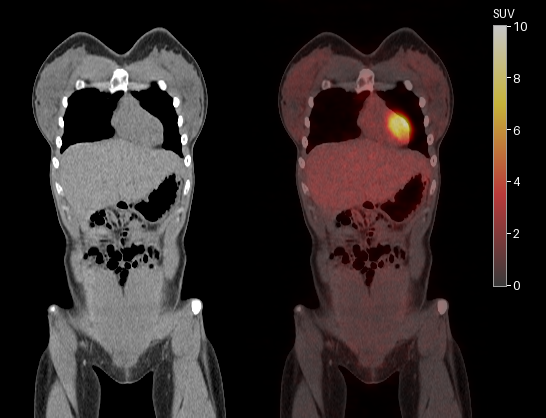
PET/CT with FDG, coronal view; CT on the left, PET fused with CT on the right.
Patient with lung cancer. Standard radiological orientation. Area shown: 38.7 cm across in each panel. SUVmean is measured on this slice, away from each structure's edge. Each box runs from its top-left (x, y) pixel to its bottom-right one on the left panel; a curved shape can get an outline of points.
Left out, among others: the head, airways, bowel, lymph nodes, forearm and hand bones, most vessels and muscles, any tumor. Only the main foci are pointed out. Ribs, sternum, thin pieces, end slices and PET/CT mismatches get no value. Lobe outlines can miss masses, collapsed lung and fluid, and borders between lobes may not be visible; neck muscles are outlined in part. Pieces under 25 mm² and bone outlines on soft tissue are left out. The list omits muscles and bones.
The plane lies in the front part of the trunk.
[{"structure": "liver", "location": "(59, 141) to (179, 220)", "uptake": "SUVmean about 1.8"}, {"structure": "left lower lobe", "location": "(171, 144) to (182, 155)"}, {"structure": "right lower lobe", "location": "(60, 142) to (67, 151)"}, {"structure": "right middle lobe", "location": "(61, 96) to (119, 143)", "uptake": "SUVmean about 0.4"}, {"structure": "left upper lobe", "location": "(132, 82) to (180, 147)", "uptake": "SUVmean about 0.7"}, {"structure": "right upper lobe", "location": "(71, 88) to (121, 96)"}, {"structure": "stomach", "location": "(115, 171) to (180, 222)", "uptake": "SUVmean about 0.9"}, {"structure": "myocardium", "location": "(144, 114) to (163, 143)", "uptake": "peak SUV 9.2 in this picture"}, {"structure": "left ventricle", "location": "(150, 124) to (160, 140)"}, {"structure": "right ventricle", "location": "(112, 99) to (151, 145)", "uptake": "SUVmean about 1.9"}]